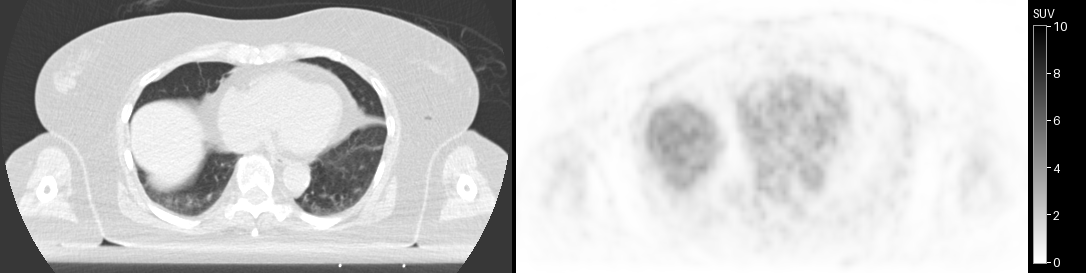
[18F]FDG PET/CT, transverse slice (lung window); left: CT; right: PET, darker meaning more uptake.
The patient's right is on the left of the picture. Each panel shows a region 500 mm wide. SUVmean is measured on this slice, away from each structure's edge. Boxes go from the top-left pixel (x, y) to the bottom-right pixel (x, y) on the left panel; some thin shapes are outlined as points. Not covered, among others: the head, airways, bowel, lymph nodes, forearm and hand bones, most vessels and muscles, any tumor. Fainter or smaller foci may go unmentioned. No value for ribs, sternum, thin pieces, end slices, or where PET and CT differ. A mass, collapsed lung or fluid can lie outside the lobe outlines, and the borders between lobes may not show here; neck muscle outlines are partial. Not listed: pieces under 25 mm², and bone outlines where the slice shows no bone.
Lower chest and upper abdomen.
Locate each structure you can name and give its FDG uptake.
Structures:
- Liver: (131, 103) to (200, 181); SUVmean about 3.0
- Left lower lobe: (294, 123) to (387, 216); SUVmean about 0.5
- Right lower lobe: (137, 147) to (239, 216); SUVmean about 0.7
- Right middle lobe: (132, 62) to (234, 113); SUVmean about 0.4
- Left upper lobe: outline (308, 57) (327, 57) (344, 63) (359, 74) (376, 91) (384, 110) (384, 122) (363, 126) (365, 114) (358, 109) (345, 83) (330, 70) (298, 59); SUVmean about 0.4
- Myocardium: outline (309, 83) (327, 83) (333, 87) (342, 99) (342, 116) (325, 146) (314, 152) (301, 153) (292, 147) (303, 147) (316, 140) (329, 126) (337, 110) (333, 93) (325, 89) (312, 90) (288, 114) (281, 136) (274, 126) (275, 116) (295, 91); SUVmean about 1.7
- Left atrium: (281, 137) to (291, 147)
- Right atrium: (217, 90) to (271, 149); SUVmean about 2.2
- Left ventricle: (283, 90) to (336, 146); SUVmean about 2.2
- Right ventricle: (246, 71) to (310, 122); SUVmean about 2.2
- Aorta: (283, 163) to (310, 192); SUVmean about 2.4
- Inferior vena cava: (231, 147) to (256, 152)
- Left deep back muscles: (260, 214) to (302, 233); SUVmean about 0.7
- Right deep back muscles: (209, 213) to (250, 232); SUVmean about 0.7
- Left humerus: (457, 174) to (476, 200); SUVmean about 0.4
- Right humerus: (37, 176) to (56, 202); SUVmean about 0.6
- Sternum: (247, 54) to (268, 63)
- Vertebrae (parts of two levels): (224, 156) to (287, 219) and (252, 228) to (257, 235); SUVmean about 2.0
- Right ribs: (140, 70) to (159, 86) and (123, 105) to (131, 122) and (126, 151) to (133, 169) and outline (151, 208) (156, 208) (180, 219) (199, 220) (199, 223) (190, 227) (180, 226) (161, 218)
- Left ribs: (335, 53) to (345, 61) and (372, 79) to (385, 96) and (388, 117) to (393, 135) and (374, 163) to (384, 187) and (286, 207) to (291, 212) and (300, 213) to (339, 227)